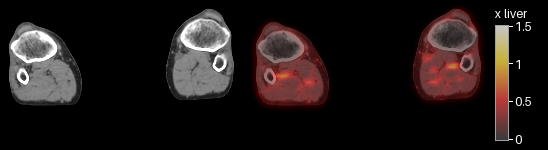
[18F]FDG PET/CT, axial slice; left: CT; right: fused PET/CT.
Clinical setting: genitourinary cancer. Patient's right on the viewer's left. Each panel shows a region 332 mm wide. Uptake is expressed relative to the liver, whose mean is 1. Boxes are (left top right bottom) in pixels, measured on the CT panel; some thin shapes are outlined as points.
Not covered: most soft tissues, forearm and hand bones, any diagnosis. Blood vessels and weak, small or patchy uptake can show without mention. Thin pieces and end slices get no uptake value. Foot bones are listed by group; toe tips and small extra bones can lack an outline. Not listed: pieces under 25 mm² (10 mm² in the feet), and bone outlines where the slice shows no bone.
Knee region.
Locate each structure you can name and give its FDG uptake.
[{"structure": "left fibula", "location": "(213 55 226 71)", "uptake": "mean uptake 0.1 times the liver's"}, {"structure": "right fibula", "location": "(17 69 28 83)", "uptake": "mean uptake 0.2 times the liver's"}, {"structure": "left tibia", "location": "(180 19 229 51)", "uptake": "mean uptake 0.1 times the liver's"}, {"structure": "right tibia", "location": "(11 30 57 62)", "uptake": "mean uptake 0.1 times the liver's"}]